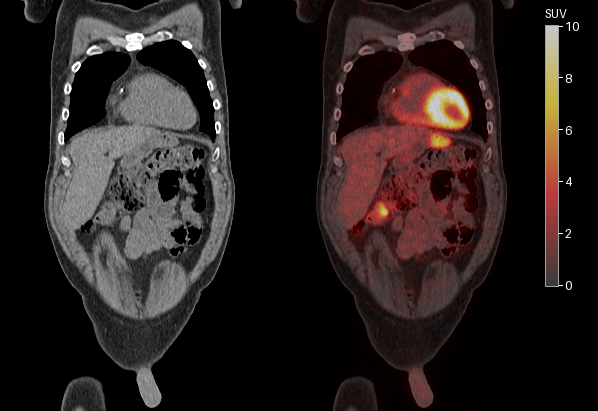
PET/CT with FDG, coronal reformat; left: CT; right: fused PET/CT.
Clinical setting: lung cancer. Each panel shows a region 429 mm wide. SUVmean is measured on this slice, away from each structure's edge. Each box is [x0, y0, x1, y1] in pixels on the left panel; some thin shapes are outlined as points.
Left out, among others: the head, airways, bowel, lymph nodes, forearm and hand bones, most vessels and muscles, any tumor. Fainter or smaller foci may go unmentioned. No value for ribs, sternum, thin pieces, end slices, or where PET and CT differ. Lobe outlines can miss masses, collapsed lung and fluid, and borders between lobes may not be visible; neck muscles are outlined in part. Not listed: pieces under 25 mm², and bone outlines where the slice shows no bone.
The plane lies in the front part of the trunk.
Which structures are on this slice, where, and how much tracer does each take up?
The liver is at [60, 126, 161, 230], SUVmean about 1.8. Right middle lobe, [65, 77, 116, 138], SUVmean about 0.3. The left upper lobe is at outline 164,41 176,41 194,56 197,65 201,69 211,101 211,108 213,109 213,140 208,132 201,130 200,113 190,92 183,84 158,68 144,65 137,59 137,54 156,43 163,43, SUVmean about 0.4. The right upper lobe is at [71, 53, 129, 89], SUVmean about 0.4. Stomach outline 162,131 167,131 174,135 178,141 177,144 171,147 155,145 148,155 133,166 129,168 121,166 120,161 123,156 134,146 153,135 158,135: SUVmean about 3.3. The myocardium is at [157, 88, 197, 128], over SUV 10, where the scale ends. Left ventricle, [168, 96, 193, 125], SUVmean about 5.3. Right ventricle, [118, 73, 172, 125], SUVmean about 2.5. Sternum: [125, 32, 142, 50]. The right ribs are at [87, 47, 98, 55] and [71, 62, 80, 72] and [64, 84, 70, 93] and [62, 109, 68, 119] and [59, 131, 63, 144] and [61, 156, 65, 162]. Left ribs: [165, 32, 171, 38] and [181, 41, 190, 48] and [198, 60, 204, 68] and [207, 81, 211, 89] and [212, 99, 219, 110] and [214, 122, 219, 132] and [212, 148, 217, 159].
Further areas of uptake in the abdomen or pelvis: [104, 203, 116, 217]; peak SUV 9.0 in this picture.